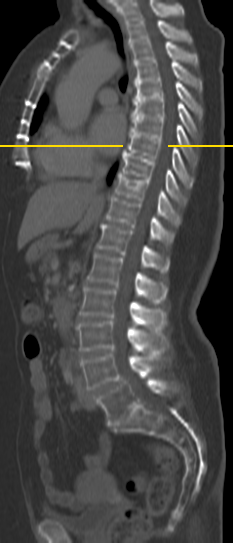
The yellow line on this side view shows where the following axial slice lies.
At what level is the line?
The line crosses the T8 vertebral body.
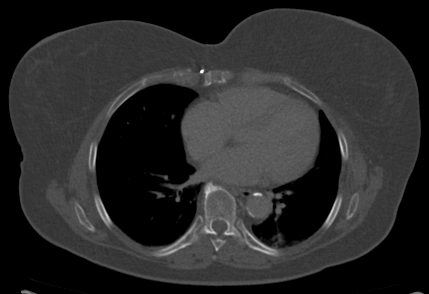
Transverse CT slice, bone window.
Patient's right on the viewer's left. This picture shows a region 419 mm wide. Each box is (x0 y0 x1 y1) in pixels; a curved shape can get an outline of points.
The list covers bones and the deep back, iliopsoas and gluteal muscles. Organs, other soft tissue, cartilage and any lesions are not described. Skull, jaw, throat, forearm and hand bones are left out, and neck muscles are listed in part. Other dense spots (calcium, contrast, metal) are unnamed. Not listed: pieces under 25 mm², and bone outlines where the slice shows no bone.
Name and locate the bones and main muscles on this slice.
[{"structure": "part of T7", "location": "(211 239 225 249)"}, {"structure": "T8", "location": "(199 185 244 243)"}, {"structure": "left rib 5", "location": "(285 78 321 104)"}, {"structure": "left rib 6", "location": "(339 132 347 160)"}, {"structure": "left rib 7", "location": "(322 194 341 229)"}, {"structure": "left rib 8", "location": "outline 238,220 255,239 278,251 278,254 268,254 251,247 236,226"}, {"structure": "right rib 5", "location": "outline 143,79 142,85 107,117 106,115 115,99"}, {"structure": "right rib 6", "location": "(89 141 96 172)"}, {"structure": "right rib 7", "location": "(95 195 112 229)"}, {"structure": "right rib 8", "location": "outline 199,216 202,216 203,223 188,244 168,254 154,255 156,251 165,249 184,236"}, {"structure": "sternum", "location": "(204 80 211 85)"}, {"structure": "left scapula", "location": "(346 194 358 218)"}, {"structure": "right scapula", "location": "(75 204 93 230)"}, {"structure": "left paraspinal muscles", "location": "(220 241 262 265)"}, {"structure": "right paraspinal muscles", "location": "(179 239 211 261)"}]